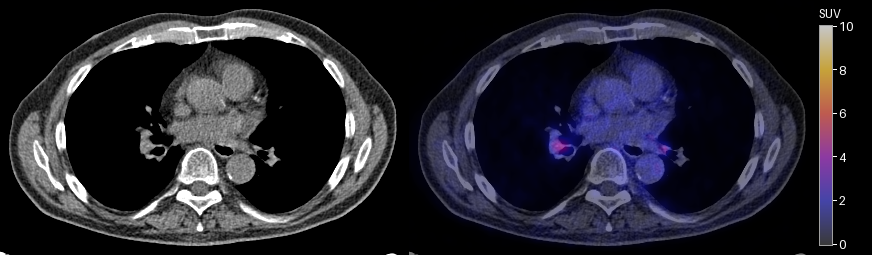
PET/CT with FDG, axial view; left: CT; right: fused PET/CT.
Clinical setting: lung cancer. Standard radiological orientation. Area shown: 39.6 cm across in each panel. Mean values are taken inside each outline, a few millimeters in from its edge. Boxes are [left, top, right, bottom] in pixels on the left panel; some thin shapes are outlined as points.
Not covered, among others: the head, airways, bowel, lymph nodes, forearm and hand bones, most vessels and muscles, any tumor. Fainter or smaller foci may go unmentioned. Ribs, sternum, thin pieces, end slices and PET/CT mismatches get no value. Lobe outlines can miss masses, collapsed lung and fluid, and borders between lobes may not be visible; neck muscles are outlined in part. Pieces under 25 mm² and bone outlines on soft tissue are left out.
Chest.
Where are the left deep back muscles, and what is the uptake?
At [206, 205, 247, 228]; SUVmean 0.5.
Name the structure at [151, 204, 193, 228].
Right deep back muscles, SUVmean 0.5.
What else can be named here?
Left scapula: [355, 138, 370, 170]
Right upper lobe: [117, 44, 204, 77]; SUVmean 0.1
Left lower lobe: [237, 136, 339, 212]; SUVmean 0.2
Left upper lobe: [214, 38, 344, 146]; SUVmean 0.2
Vertebrae (parts of two levels): [180, 148, 216, 183] and [176, 192, 221, 212] and [197, 222, 202, 231]; SUVmean 0.8
Right atrium: [176, 82, 184, 97]
Right ribs: [113, 38, 143, 52] and [68, 65, 88, 94] and [56, 124, 65, 151] and [66, 175, 87, 203] and [136, 199, 160, 217]
Left ribs: [267, 32, 304, 44] and [323, 59, 342, 86] and [345, 113, 353, 137] and [328, 158, 347, 189] and [240, 202, 261, 217]
Sternum: [192, 23, 228, 42]
Left atrium: [180, 113, 245, 143]; SUVmean 1.4
Junction of the right ventricular outflow tract and the main pulmonary artery: [220, 62, 253, 98]; SUVmean 1.4
Aorta: [186, 78, 221, 109] and [226, 155, 255, 183]; SUVmean 1.7
Right scapula: outline 34,142 37,142 45,153 49,171 62,189 52,183 46,171 37,163 33,151
Right middle lobe: [65, 55, 172, 141]; SUVmean 0.4
Right lower lobe: [66, 125, 182, 209]; SUVmean 0.4
Focal uptake in the chest, right of the midline, next to the right lower lobe, at [143, 140, 158, 152]: peak SUV 4.4 in this picture.